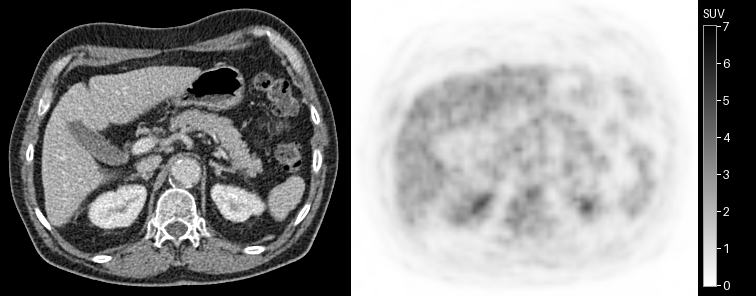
[18F]FDG PET/CT, axial view; left: CT; right: PET, darker meaning more uptake.
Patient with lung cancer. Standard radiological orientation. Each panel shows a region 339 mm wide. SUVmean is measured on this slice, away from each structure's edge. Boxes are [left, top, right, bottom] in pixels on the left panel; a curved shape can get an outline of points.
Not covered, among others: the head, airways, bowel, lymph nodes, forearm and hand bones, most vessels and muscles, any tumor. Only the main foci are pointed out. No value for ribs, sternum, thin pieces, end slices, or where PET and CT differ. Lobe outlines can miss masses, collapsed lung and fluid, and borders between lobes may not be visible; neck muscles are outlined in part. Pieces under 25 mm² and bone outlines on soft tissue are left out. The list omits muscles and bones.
Abdomen.
Left adrenal gland: [210, 160, 233, 174]. Right adrenal gland at [131, 172, 152, 179]. Gallbladder, [67, 121, 118, 162], SUVmean 1.4. The left kidney is at [211, 183, 264, 221], SUVmean 2.4. Right kidney [88, 185, 146, 228]: SUVmean 2.8. Liver outline 150,66 189,66 201,71 181,90 127,122 108,122 100,130 91,130 79,120 67,123 73,139 89,152 107,177 79,202 66,222 51,224 45,211 40,171 45,128 60,97 76,83 83,83 87,88 94,75 124,74: SUVmean 2.4. Pancreas outline 187,109 227,118 246,143 247,153 260,158 261,170 248,176 234,167 227,149 222,147 215,134 196,128 170,130 170,118: SUVmean 2.0. The spleen is at [268, 175, 304, 219], SUVmean 1.9. Stomach [171, 65, 244, 108]: SUVmean 1.3. The aorta is at [171, 158, 200, 185], SUVmean 1.7. Inferior vena cava [136, 155, 161, 171]: SUVmean 1.9. The portal and splenic vein is at [131, 137, 156, 153] and [216, 146, 227, 159], SUVmean 1.6.
On PET there is increased uptake at [232, 203, 239, 209], in or next to the left kidney (peak SUV 4.7 in this picture). Increased uptake in or close to the right kidney lies at [122, 197, 136, 212]; peak SUV 4.9 in this picture.